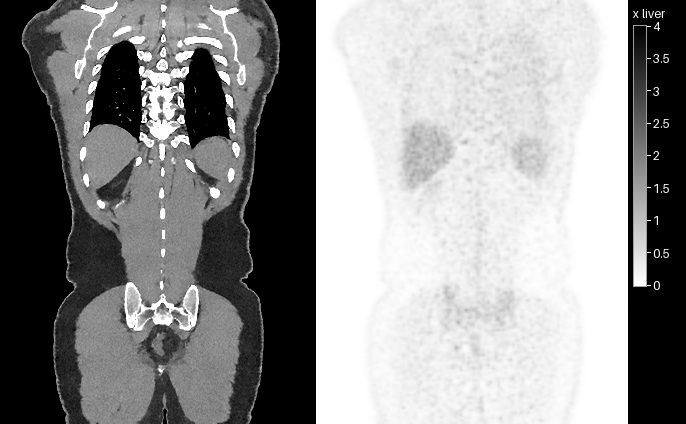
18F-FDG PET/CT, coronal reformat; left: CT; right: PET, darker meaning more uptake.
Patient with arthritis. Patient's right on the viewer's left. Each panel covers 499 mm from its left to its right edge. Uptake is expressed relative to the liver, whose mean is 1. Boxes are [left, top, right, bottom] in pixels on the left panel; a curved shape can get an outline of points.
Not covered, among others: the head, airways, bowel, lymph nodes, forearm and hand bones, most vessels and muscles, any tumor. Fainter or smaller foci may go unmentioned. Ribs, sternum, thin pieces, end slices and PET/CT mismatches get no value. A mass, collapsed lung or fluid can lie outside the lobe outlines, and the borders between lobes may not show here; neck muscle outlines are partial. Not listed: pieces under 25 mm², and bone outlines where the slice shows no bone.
The plane lies in the back part of the trunk.
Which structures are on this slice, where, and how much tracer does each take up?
Structures:
- Liver: [86, 124, 137, 188]; here 1.0 times the whole liver's mean
- Left lower lobe: [183, 46, 228, 144]; mean uptake 0.5 times the liver's
- Right lower lobe: [90, 50, 141, 137]; mean uptake 0.3 times the liver's
- Right upper lobe: [105, 39, 134, 58]
- Spleen: [196, 136, 231, 177]; mean uptake 0.8 times the liver's
- Left deep back muscles: [164, 149, 203, 303] and [165, 0, 184, 65]; mean uptake 0.3 times the liver's
- Right deep back muscles: [117, 150, 159, 303] and [141, 0, 160, 65]; mean uptake 0.3 times the liver's
- Left gluteus maximus: [171, 290, 237, 422]; mean uptake 0.2 times the liver's
- Right gluteus maximus: [77, 288, 152, 423]; mean uptake 0.2 times the liver's
- Left ilium: [183, 284, 198, 325]; mean uptake 0.7 times the liver's
- Right ilium: [124, 281, 140, 327]; mean uptake 0.7 times the liver's
- Sacrum and coccyx: [133, 294, 190, 329] and [158, 365, 162, 370]; mean uptake 0.6 times the liver's
- Left scapula: outline 210,5 214,9 230,9 234,6 237,8 235,12 230,12 224,16 224,23 234,35 235,44 237,45 237,60 244,65 245,78 242,83 238,82 239,64 235,59 235,45 232,36 224,30 222,16 214,12
- Right scapula: outline 114,1 116,1 115,7 104,13 101,23 92,31 88,48 84,54 84,64 77,77 75,74 75,61 77,58 82,57 91,29 100,19 97,13 82,8 81,5 86,4 94,9 104,9 112,5; mean uptake 0.5 times the liver's
- Vertebrae (parts of 16 levels): [161, 4, 165, 9] and [161, 19, 165, 27] and [161, 34, 165, 40] and [177, 39, 181, 45] and [160, 46, 165, 55] and [143, 51, 151, 60] and [175, 53, 181, 60] and [155, 58, 167, 68] and [143, 68, 179, 83] and [145, 84, 178, 99] and [146, 99, 158, 117] and [164, 99, 177, 118] and [146, 116, 178, 137] and [170, 136, 179, 145] and [144, 138, 153, 145] and [159, 143, 164, 158] and [171, 156, 174, 162] and [147, 159, 151, 162] and [161, 166, 164, 174] and [159, 188, 163, 195] and [160, 208, 164, 217] and [161, 229, 164, 237] and [161, 249, 165, 255] and [160, 281, 163, 288]; mean uptake 0.5 times the liver's
- Right ribs: [112, 26, 131, 37] and [130, 36, 143, 43] and [96, 48, 107, 58] and [136, 49, 143, 58] and [92, 65, 99, 75] and [139, 66, 143, 74] and [141, 80, 145, 89] and [88, 81, 95, 93] and [142, 95, 145, 105] and [86, 101, 91, 113] and [141, 111, 146, 123] and [83, 123, 88, 135] and [140, 133, 146, 140] and [80, 148, 84, 160] and [136, 158, 140, 164] and [83, 174, 87, 187] and [96, 200, 103, 208] and [115, 200, 123, 207]
- Left ribs: [197, 24, 210, 28] and [185, 36, 221, 48] and [182, 50, 192, 59] and [216, 55, 227, 65] and [180, 66, 187, 77] and [219, 71, 229, 85] and [178, 83, 182, 92] and [226, 95, 232, 107] and [177, 98, 182, 107] and [177, 115, 183, 124] and [228, 118, 234, 133] and [179, 135, 188, 143] and [233, 143, 238, 157] and [185, 159, 193, 170] and [229, 169, 234, 182] and [210, 188, 219, 198]